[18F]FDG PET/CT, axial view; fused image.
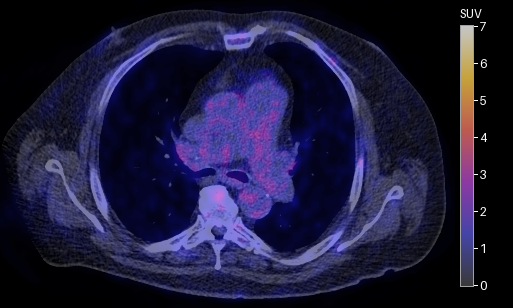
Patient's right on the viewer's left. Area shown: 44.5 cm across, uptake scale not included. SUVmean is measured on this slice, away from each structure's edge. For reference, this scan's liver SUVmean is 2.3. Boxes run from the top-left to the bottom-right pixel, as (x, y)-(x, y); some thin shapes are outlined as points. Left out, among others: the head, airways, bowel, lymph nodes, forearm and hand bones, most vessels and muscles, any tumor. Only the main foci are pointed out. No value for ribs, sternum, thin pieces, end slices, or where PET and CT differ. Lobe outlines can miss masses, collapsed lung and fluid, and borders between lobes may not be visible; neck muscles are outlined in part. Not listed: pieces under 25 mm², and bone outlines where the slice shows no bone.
Chest.
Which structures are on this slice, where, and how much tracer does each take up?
The lower lobe of the left lung is at (255, 202)-(333, 250), mean SUV 0.6, well below the liver. Lower lobe of the right lung (107, 188)-(197, 240): mean SUV 0.5, well below the liver. Upper lobe of the left lung, (266, 43)-(354, 215), mean SUV 0.5, well below the liver. Upper lobe of the right lung (100, 46)-(220, 192): mean SUV 0.4, well below the liver. The aorta is at (204, 93)-(240, 130) and (238, 185)-(271, 218), mean SUV 1.8, below the liver. Pulmonary artery, (192, 80)-(291, 198), mean SUV 1.8, below the liver. Left paraspinal muscles (223, 247)-(262, 269): mean SUV 0.8. Right paraspinal muscles, (174, 243)-(213, 266), mean SUV 1.0. The left scapula is at outline (394, 186) (402, 188) (402, 195) (390, 199) (370, 227) (349, 245) (338, 250) (343, 242) (354, 238) (377, 215). Right scapula at outline (50, 159) (59, 162) (69, 189) (78, 202) (97, 219) (101, 230) (74, 203) (62, 177) (46, 168) (46, 162). The sternum is at (224, 27)-(256, 49). Vertebrae (parts of two levels): (201, 194)-(236, 216) and outline (208, 220) (231, 222) (231, 229) (248, 240) (251, 249) (241, 247) (233, 239) (224, 238) (228, 227) (222, 222) (210, 228) (213, 238) (204, 238) (186, 249) (184, 243) (200, 233) and (212, 243)-(225, 269). Right ribs: outline (160, 40) (163, 41) (158, 42) (120, 77) (108, 101) (98, 113) (104, 91) (118, 68) and (91, 171)-(108, 219) and outline (199, 216) (202, 227) (177, 249) (146, 249) (187, 230). Left ribs: outline (317, 46) (350, 79) (356, 96) (357, 115) (345, 85) (315, 50) and (349, 160)-(362, 210) and outline (239, 218) (270, 248) (277, 260) (294, 259) (328, 237) (337, 233) (339, 236) (314, 258) (299, 264) (286, 264) (256, 252) (252, 242) (236, 229).